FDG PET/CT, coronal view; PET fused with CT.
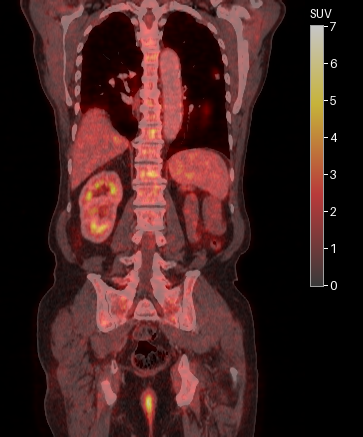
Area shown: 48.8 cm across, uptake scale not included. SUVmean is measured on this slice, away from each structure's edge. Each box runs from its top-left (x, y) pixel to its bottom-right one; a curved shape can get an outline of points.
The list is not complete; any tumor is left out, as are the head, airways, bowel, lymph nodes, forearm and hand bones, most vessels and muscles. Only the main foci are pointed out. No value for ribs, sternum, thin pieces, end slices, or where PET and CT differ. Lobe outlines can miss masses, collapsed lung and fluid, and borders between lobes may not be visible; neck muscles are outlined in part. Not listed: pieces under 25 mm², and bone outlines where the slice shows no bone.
The plane lies in the back part of the trunk.
On this slice:
Right kidney: (79, 171) to (122, 243); SUVmean 2.6
Liver: (70, 109) to (127, 190); SUVmean 2.0
Left lower lobe: (167, 81) to (228, 157); SUVmean 0.5
Right lower lobe: (79, 73) to (137, 140) and (127, 69) to (141, 95) and (114, 64) to (118, 68); SUVmean 0.7
Left upper lobe: (162, 13) to (224, 89); SUVmean 0.4
Right upper lobe: (82, 13) to (141, 74); SUVmean 0.4
Spleen: (168, 148) to (228, 198); SUVmean 2.3
Aorta: (160, 49) to (181, 140); SUVmean 1.8
Left deep back muscles: (160, 0) to (165, 1)
Right deep back muscles: (133, 0) to (140, 1)
Left gluteus maximus: (224, 332) to (240, 365) and (215, 407) to (232, 436); SUVmean 0.6
Right gluteus maximus: (52, 311) to (90, 436); SUVmean 0.7
Left gluteus medius: (194, 278) to (233, 348); SUVmean 0.8
Right gluteus medius: (70, 281) to (95, 329); SUVmean 0.7
Left psoas: (164, 193) to (184, 258); SUVmean 0.8
Right psoas: (112, 197) to (132, 250); SUVmean 0.8
Left ilium: (178, 270) to (199, 329); SUVmean 1.7
Left hip bone: (176, 354) to (198, 406); SUVmean 1.7
Right ilium: (86, 274) to (114, 331); SUVmean 1.7
Right ischium: (101, 379) to (116, 404); SUVmean 1.6
Right hip bone: (110, 360) to (116, 372)
Sacrum: (105, 287) to (135, 327) and (154, 287) to (181, 327) and (133, 298) to (158, 320); SUVmean 1.9
Left clavicle: (211, 0) to (223, 7)
Left femur: (230, 368) to (236, 382)
Left humerus: (250, 0) to (261, 8)
Left scapula: outline (219, 4) (228, 9) (232, 6) (241, 6) (248, 13) (248, 18) (242, 19) (242, 37) (247, 43) (247, 70) (237, 112) (232, 112) (238, 95) (237, 36) (232, 24) (226, 18) (219, 18) (216, 12) (216, 6); SUVmean 1.0
Right scapula: outline (79, 6) (82, 6) (82, 10) (80, 13) (80, 16) (77, 16) (76, 18) (73, 18) (71, 22) (68, 24) (63, 39) (63, 44) (64, 45) (64, 83) (66, 86) (66, 91) (71, 99) (71, 104) (68, 106) (65, 98) (65, 88) (63, 80) (63, 71) (64, 70) (64, 60) (63, 58) (64, 57) (64, 53) (63, 52) (63, 41) (62, 40) (63, 28) (61, 23) (61, 17) (63, 13) (70, 13) (71, 11) (74, 11) (75, 9) (77, 9); SUVmean 0.8
Vertebrae (parts of 17 levels): (140, 0) to (158, 8) and (127, 2) to (144, 14) and (152, 2) to (172, 16) and (139, 17) to (158, 35) and (140, 34) to (158, 50) and (142, 51) to (158, 65) and (142, 66) to (157, 78) and (141, 79) to (158, 93) and (140, 94) to (159, 108) and (139, 109) to (160, 125) and (134, 126) to (162, 142) and (133, 144) to (161, 162) and (133, 165) to (165, 183) and (133, 186) to (165, 203) and (134, 208) to (163, 230) and (131, 231) to (142, 243) and (154, 231) to (165, 245) and (120, 251) to (140, 269) and (152, 253) to (175, 273) and (112, 270) to (137, 290) and (150, 270) to (170, 290); SUVmean 2.4
Right ribs: outline (117, 4) (124, 4) (126, 8) (121, 8) (120, 10) (112, 10) (111, 12) (108, 12) (100, 18) (101, 13) (105, 9) (111, 8) (112, 6) (116, 6) and (131, 17) to (137, 23) and (84, 26) to (90, 35) and (136, 32) to (138, 38) and (77, 43) to (82, 52) and (76, 56) to (81, 67) and (75, 71) to (79, 82) and (74, 86) to (79, 97) and (74, 103) to (78, 115) and (72, 126) to (75, 140) and (68, 161) to (69, 173) and (67, 203) to (69, 209)
Left ribs: outline (174, 2) (176, 2) (180, 6) (186, 6) (187, 8) (193, 9) (198, 13) (200, 18) (197, 18) (186, 10) (174, 8) and (159, 19) to (165, 25) and (208, 24) to (216, 33) and (159, 32) to (161, 38) and (218, 39) to (224, 48) and (222, 54) to (226, 67) and (225, 75) to (228, 83) and (226, 92) to (229, 102) and (227, 113) to (229, 123) and (229, 135) to (231, 149) and (230, 171) to (232, 181) and (230, 206) to (232, 211)
Increased uptake in or close to the right kidney lies at (91, 223) to (95, 230), (98, 225) to (104, 232) and (109, 184) to (115, 192); highest among them: peak SUV 5.6 in this picture.
There is increased uptake outside the named organs at (145, 396) to (150, 410) (peak SUV 6.0 in this picture).